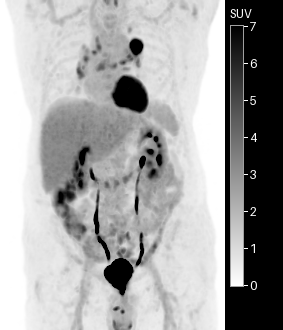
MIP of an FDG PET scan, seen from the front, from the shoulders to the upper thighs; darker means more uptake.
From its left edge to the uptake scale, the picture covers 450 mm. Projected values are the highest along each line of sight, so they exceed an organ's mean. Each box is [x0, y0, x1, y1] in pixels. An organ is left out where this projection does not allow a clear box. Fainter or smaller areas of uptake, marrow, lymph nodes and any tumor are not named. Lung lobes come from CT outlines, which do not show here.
[{"structure": "heart", "location": "[81, 71, 149, 118]", "uptake": "peak over SUV 7, where the scale ends"}, {"structure": "liver", "location": "[40, 101, 142, 199]", "uptake": "projected value about SUV 3.1"}, {"structure": "spleen", "location": "[134, 102, 181, 139]", "uptake": "projected value about SUV 2.1"}, {"structure": "left kidney", "location": "[134, 123, 170, 191]", "uptake": "peak over SUV 7, where the scale ends"}, {"structure": "right kidney", "location": "[64, 134, 97, 201]", "uptake": "peak over SUV 7, where the scale ends"}, {"structure": "urinary bladder", "location": "[103, 249, 144, 296]", "uptake": "peak over SUV 7, where the scale ends"}]
Focal uptake in the left lung field, in or next to the left lower lobe, at [128, 37, 143, 58]: peak over SUV 7, where the scale ends. A focus of increased uptake lies over the left iliopsoas, at [134, 194, 139, 215]; peak over SUV 7, where the scale ends. A focus of increased uptake lies in the right lung field, in or next to the right middle lobe, at [77, 66, 84, 79]; peak SUV 5.2 in this picture. There is a focus of increased uptake in the chest, right of the midline (peak SUV 4.9 in this picture), at [83, 55, 88, 62]. There is a focus of increased uptake in the chest, right of the midline (peak SUV 4.8 in this picture), at [96, 43, 101, 51]. There is a focus of increased uptake in the chest, right of the midline (peak SUV 4.5 in this picture), at [97, 62, 105, 70].
Further areas of uptake project over the abdomen or pelvis at [93, 189, 110, 261], [55, 186, 73, 229], [139, 232, 144, 253] and [75, 222, 86, 233]; highest among them: peak over SUV 7, where the scale ends.